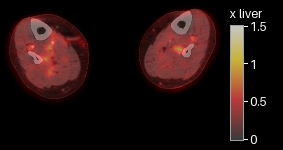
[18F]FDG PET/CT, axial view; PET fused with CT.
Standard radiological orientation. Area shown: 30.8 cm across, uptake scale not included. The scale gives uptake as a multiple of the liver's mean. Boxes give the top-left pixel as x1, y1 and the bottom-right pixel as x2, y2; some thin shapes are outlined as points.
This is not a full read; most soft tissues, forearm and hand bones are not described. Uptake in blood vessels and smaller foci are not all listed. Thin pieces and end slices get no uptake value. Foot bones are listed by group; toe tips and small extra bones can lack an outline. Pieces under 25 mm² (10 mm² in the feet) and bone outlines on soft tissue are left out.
The slice passes through the lower legs.
Left fibula: x1=182 y1=44 x2=193 y2=56. Right fibula: x1=29 y1=51 x2=41 y2=63. Left tibia, x1=171 y1=11 x2=191 y2=34, about 0.1 x liver. The right tibia is at x1=31 y1=18 x2=50 y2=40, about 0.1 x liver.